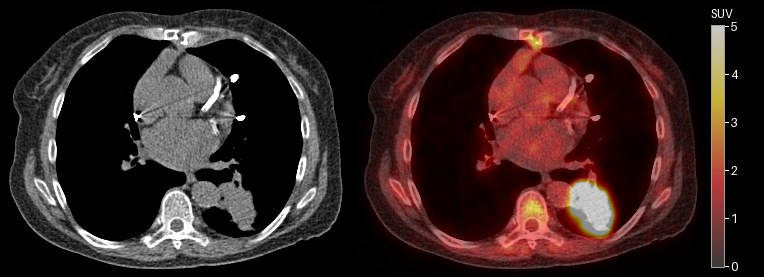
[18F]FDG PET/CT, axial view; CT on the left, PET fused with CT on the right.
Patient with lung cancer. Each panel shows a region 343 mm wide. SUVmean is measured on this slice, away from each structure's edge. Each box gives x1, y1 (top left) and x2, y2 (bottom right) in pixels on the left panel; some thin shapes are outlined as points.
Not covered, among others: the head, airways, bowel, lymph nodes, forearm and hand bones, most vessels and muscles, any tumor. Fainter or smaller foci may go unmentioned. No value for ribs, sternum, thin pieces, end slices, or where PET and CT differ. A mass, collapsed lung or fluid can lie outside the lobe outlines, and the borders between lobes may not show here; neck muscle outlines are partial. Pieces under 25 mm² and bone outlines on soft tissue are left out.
The slice passes through the chest.
The left lower lobe is at outline 294,123 300,123 301,149 292,188 278,214 259,231 265,204 248,180 242,180 235,169 232,175 227,174 214,182 199,179 197,173 230,169 229,160 213,160 211,156 216,152 230,153 261,144 and x1=202 y1=213 x2=221 y2=232, SUVmean 0.3. Right lower lobe x1=57 y1=143 x2=184 y2=240: SUVmean 0.3. Right middle lobe x1=56 y1=53 x2=147 y2=148: SUVmean 0.3. Left upper lobe, x1=188 y1=41 x2=300 y2=152, SUVmean 0.4. Right upper lobe, x1=65 y1=35 x2=167 y2=98, SUVmean 0.3. Left atrium, x1=147 y1=118 x2=212 y2=166, SUVmean 1.4. Right atrium x1=133 y1=61 x2=163 y2=118: SUVmean 1.6. Right ventricle, x1=180 y1=56 x2=213 y2=97, SUVmean 1.4. Aorta x1=159 y1=76 x2=184 y2=109 and x1=191 y1=181 x2=219 y2=208: SUVmean 1.4. Left deep back muscles, x1=182 y1=241 x2=226 y2=255, SUVmean 1.5. Right deep back muscles x1=136 y1=241 x2=173 y2=257: SUVmean 1.9. Left scapula at x1=298 y1=188 x2=315 y2=207. The right scapula is at x1=35 y1=179 x2=54 y2=203. Vertebrae (parts of two levels) x1=147 y1=192 x2=207 y2=246 and x1=173 y1=241 x2=179 y2=248: SUVmean 2.6. The right ribs are at x1=82 y1=41 x2=107 y2=63 and x1=53 y1=93 x2=62 y2=117 and x1=48 y1=141 x2=56 y2=162 and x1=54 y1=181 x2=66 y2=209 and x1=155 y1=217 x2=160 y2=228 and x1=79 y1=230 x2=123 y2=248 and x1=142 y1=235 x2=150 y2=242. Left ribs: x1=260 y1=47 x2=273 y2=58 and x1=290 y1=81 x2=303 y2=98 and x1=301 y1=118 x2=309 y2=138 and x1=296 y1=158 x2=304 y2=182 and x1=253 y1=207 x2=287 y2=240.
Increased uptake in the left lung field, in or next to the left lower lobe covers x1=213 y1=179 x2=259 y2=236 (peak above SUV 5, the top of the scale). There is a focus of increased uptake in the chest, near the midline (peak SUV 3.8 in this picture), at x1=175 y1=37 x2=184 y2=47.